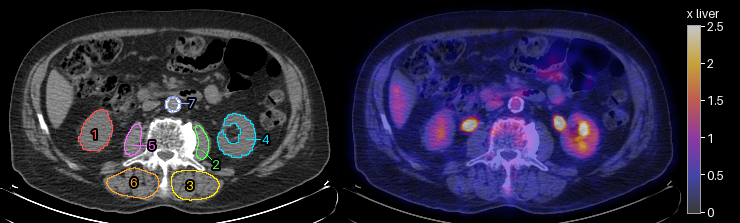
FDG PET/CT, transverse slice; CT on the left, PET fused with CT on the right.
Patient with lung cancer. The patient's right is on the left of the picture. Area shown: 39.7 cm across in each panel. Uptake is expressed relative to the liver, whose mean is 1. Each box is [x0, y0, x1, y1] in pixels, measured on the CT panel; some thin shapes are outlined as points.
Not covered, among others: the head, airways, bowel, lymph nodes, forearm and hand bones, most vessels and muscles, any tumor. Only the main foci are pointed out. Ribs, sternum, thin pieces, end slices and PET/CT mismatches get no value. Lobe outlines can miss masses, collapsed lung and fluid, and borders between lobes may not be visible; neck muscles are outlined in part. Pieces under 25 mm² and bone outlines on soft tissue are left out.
Abdomen.
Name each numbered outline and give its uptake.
1: right kidney, mean uptake 1.0 times the liver's
2: left psoas, mean uptake 0.5 times the liver's
3: left deep back muscles, mean uptake 0.4 times the liver's
4: left kidney, mean uptake 1.4 times the liver's
5: right psoas, mean uptake 0.4 times the liver's
6: right deep back muscles, mean uptake 0.4 times the liver's
7: aorta
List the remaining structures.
Liver: [46, 69, 74, 127]; here 0.8 times the whole liver's mean
Pancreas: [149, 82, 158, 90]
Inferior vena cava: [142, 101, 158, 110]
Vertebra: [123, 119, 203, 174]; mean uptake 0.8 times the liver's
On PET there is increased uptake at [211, 116, 222, 130] and [236, 122, 245, 135], in or next to the left kidney (brightest of these: peak over 2.5 x liver, where the scale ends).
Further areas of uptake in the abdomen or pelvis: [119, 120, 133, 131]; peak over 2.5 x liver, where the scale ends.